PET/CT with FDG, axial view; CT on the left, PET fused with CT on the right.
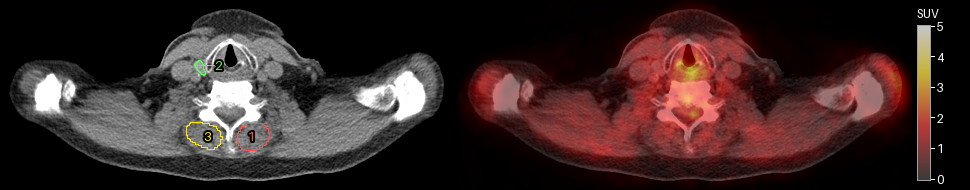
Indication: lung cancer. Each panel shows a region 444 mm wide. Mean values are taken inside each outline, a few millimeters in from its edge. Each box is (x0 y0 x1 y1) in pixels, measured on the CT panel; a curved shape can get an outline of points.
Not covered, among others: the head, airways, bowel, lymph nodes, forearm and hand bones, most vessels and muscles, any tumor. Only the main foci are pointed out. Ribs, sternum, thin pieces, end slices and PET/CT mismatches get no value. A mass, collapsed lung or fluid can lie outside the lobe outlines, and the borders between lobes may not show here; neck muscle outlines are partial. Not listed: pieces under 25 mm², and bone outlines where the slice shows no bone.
Lower neck.
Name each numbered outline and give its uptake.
1: left deep back muscles (part), SUVmean 1.2
2: right thyroid lobe
3: right deep back muscles (part), SUVmean 1.2
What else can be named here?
Left clavicle: (356 85 395 106); SUVmean 1.1
Right clavicle: (63 82 76 99)
Left scapula: (394 72 424 121); SUVmean 0.7
Right scapula: (34 75 61 114); SUVmean 0.7
Cervical vertebrae (parts of two levels): (217 82 246 88) and outline 214,82 229,89 239,89 244,83 249,83 249,92 253,94 249,104 256,105 265,100 265,104 257,109 259,118 241,121 229,141 226,128 219,122 201,118 200,113 207,106 194,101 199,99 208,103 212,99 207,94 212,92; SUVmean 2.1